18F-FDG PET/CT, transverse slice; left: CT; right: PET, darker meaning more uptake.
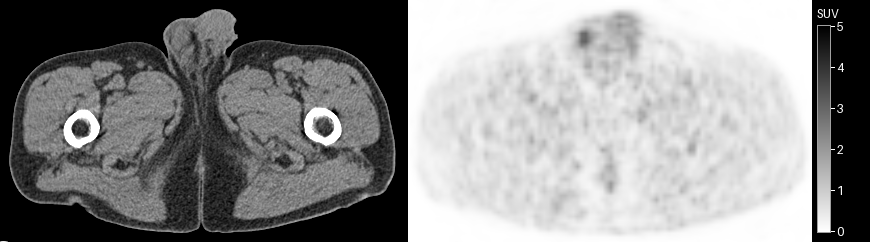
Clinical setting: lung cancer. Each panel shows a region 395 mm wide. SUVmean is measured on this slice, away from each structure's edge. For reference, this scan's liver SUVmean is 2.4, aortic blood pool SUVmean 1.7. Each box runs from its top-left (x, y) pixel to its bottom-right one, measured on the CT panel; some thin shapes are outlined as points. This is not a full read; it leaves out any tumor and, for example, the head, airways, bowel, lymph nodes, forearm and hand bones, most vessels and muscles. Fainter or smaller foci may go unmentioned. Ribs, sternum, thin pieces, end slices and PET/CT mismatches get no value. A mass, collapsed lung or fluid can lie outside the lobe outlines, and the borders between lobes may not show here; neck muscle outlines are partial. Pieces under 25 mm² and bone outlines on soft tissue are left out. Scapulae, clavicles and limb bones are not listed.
Level of the upper thighs, below the pelvic bones.
Left gluteus maximus (242, 158) to (367, 214): SUVmean 0.7. The right gluteus maximus is at (47, 164) to (150, 214), SUVmean 0.6.